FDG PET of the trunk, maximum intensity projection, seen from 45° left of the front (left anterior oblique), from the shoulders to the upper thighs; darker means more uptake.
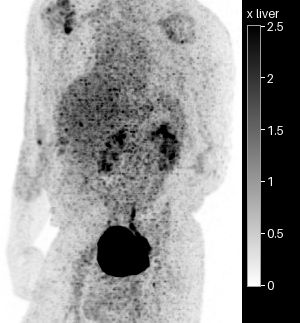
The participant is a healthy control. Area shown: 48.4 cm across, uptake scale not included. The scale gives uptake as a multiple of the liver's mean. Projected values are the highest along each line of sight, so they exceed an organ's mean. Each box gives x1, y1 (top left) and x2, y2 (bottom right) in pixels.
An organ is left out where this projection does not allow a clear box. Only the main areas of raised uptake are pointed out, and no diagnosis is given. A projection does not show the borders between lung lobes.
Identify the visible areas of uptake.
Liver, x1=52 y1=72 x2=136 y2=165, projected value about 1.6 x the liver's mean. The spleen is at x1=146 y1=89 x2=188 y2=142, projected value about 1.2 x the liver's mean. Left kidney, x1=140 y1=117 x2=184 y2=179, peak over 2.5 x liver, where the scale ends. The right kidney is at x1=90 y1=124 x2=130 y2=178, peak over 2.5 x liver, where the scale ends. The urinary bladder is at x1=94 y1=225 x2=152 y2=277, peak over 2.5 x liver, where the scale ends.
Focal uptake over the right humerus, at x1=61 y1=18 x2=74 y2=35: peak over 2.5 x liver, where the scale ends. Focal uptake at the level of the lower neck, 17 cm right of the midline, at x1=56 y1=0 x2=71 y2=10: peak uptake 2.2 times the liver's mean.
There is also increased uptake at x1=128 y1=206 x2=141 y2=235 on this projection (peak over 2.5 x liver, where the scale ends).